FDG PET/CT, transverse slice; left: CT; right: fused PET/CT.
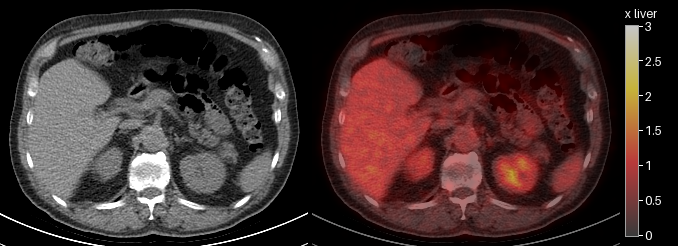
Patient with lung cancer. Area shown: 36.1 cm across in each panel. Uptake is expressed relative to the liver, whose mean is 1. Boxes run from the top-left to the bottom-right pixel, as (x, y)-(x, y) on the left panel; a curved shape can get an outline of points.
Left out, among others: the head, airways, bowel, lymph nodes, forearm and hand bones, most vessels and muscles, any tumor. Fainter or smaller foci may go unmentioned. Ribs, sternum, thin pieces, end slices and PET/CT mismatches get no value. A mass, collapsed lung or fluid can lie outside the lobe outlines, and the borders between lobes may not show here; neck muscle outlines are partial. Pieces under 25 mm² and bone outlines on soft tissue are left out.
Abdomen.
The left adrenal gland is at (175, 136)-(192, 144). The right adrenal gland is at (118, 131)-(128, 134). The left kidney is at (180, 153)-(225, 193), mean uptake 1.2 times the liver's. Right kidney, (94, 148)-(121, 177), mean uptake 1.1 times the liver's. Liver (29, 58)-(120, 198): here 1.0 times the whole liver's mean. The pancreas is at (189, 123)-(220, 145) and (144, 89)-(171, 102) and (219, 141)-(236, 162), mean uptake 0.5 times the liver's. Spleen, (239, 150)-(271, 193), mean uptake 0.7 times the liver's. The stomach is at (140, 73)-(152, 86). Aorta, (143, 126)-(166, 150), mean uptake 0.7 times the liver's. Inferior vena cava at (118, 119)-(140, 129). The portal and splenic vein is at outline (149, 100) (158, 100) (169, 105) (180, 121) (161, 106) (140, 109) (139, 111) (138, 109) (127, 108) (131, 104). Left deep back muscles (156, 203)-(220, 227): mean uptake 0.3 times the liver's. Right deep back muscles (81, 206)-(147, 227): mean uptake 0.3 times the liver's. Vertebra: (129, 156)-(169, 190) and (138, 195)-(163, 212). Right ribs: (27, 112)-(32, 123) and (27, 153)-(31, 166) and (52, 195)-(65, 205) and (95, 200)-(124, 208). The left ribs are at (275, 110)-(280, 121) and (272, 153)-(278, 166) and (235, 195)-(249, 206) and (177, 198)-(204, 209).